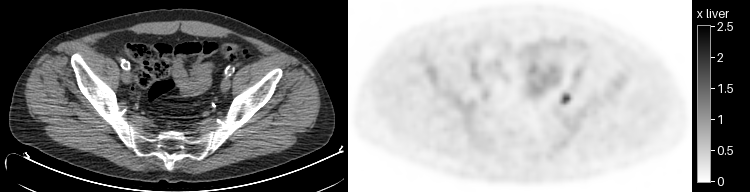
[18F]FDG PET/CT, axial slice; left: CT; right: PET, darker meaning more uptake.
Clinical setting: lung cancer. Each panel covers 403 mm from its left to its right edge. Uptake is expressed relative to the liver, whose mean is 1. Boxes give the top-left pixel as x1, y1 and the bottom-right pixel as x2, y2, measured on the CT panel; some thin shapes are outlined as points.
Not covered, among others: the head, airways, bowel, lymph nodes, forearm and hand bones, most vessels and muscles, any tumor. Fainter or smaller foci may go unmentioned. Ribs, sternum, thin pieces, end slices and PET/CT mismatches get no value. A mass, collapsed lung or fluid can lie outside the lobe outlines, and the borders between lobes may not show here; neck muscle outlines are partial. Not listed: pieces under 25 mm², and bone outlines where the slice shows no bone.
Pelvic level.
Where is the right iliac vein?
At x1=121 y1=71 x2=130 y2=83.
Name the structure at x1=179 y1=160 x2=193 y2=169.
Left deep back muscles.
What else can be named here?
Right deep back muscles: x1=144 y1=157 x2=162 y2=168
Left iliac artery: x1=224 y1=66 x2=233 y2=76
Left gluteus minimus: outline 290,73 296,74 298,79 285,97 270,111 254,119 255,112 275,94 283,78; mean uptake 0.2 times the liver's
Right gluteus minimus: outline 57,58 65,61 75,83 93,110 84,107 63,83 54,67; mean uptake 0.3 times the liver's
Left iliac vein: x1=220 y1=77 x2=230 y2=92
Left gluteus maximus: x1=204 y1=129 x2=295 y2=169; mean uptake 0.2 times the liver's
Left iliopsoas: x1=232 y1=54 x2=287 y2=92; mean uptake 0.2 times the liver's
Right ilium: outline 74,54 79,55 88,68 114,93 118,111 122,113 121,117 130,129 128,141 124,142 120,138 80,90 71,64; mean uptake 0.5 times the liver's
Left gluteus medius: x1=243 y1=79 x2=316 y2=134; mean uptake 0.3 times the liver's
Right gluteus maximus: x1=41 y1=116 x2=137 y2=167; mean uptake 0.3 times the liver's
Right iliopsoas: x1=66 y1=44 x2=118 y2=86; mean uptake 0.3 times the liver's
Sacrum: x1=130 y1=128 x2=211 y2=169; mean uptake 0.3 times the liver's
Left ilium: outline 276,69 280,69 282,73 269,99 213,150 212,133 220,125 219,121 226,119 234,99; mean uptake 0.4 times the liver's
Right gluteus medius: x1=28 y1=66 x2=100 y2=125; mean uptake 0.3 times the liver's
Right iliac artery: x1=121 y1=60 x2=129 y2=70